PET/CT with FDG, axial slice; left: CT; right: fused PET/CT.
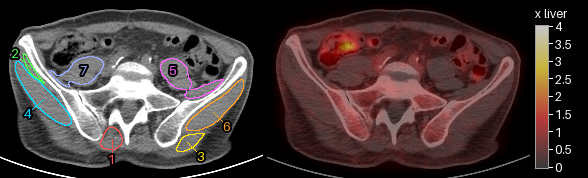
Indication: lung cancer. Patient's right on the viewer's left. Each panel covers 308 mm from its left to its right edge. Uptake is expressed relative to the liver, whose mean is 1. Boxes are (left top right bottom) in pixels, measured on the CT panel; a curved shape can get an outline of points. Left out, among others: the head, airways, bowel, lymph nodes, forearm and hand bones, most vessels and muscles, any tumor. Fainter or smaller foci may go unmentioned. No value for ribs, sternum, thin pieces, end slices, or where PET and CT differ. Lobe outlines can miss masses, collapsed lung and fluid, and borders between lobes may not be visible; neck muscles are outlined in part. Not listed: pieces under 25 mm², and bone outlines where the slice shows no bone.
The slice passes through the pelvis.
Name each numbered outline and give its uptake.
1: right deep back muscles, mean uptake 0.4 times the liver's
2: right gluteus minimus
3: left gluteus maximus
4: right gluteus medius, mean uptake 0.4 times the liver's
5: left iliopsoas, mean uptake 0.3 times the liver's
6: left gluteus medius, mean uptake 0.3 times the liver's
7: right iliopsoas, mean uptake 0.4 times the liver's
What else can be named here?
Left iliac artery: (143 54 151 61)
Right iliac artery: (109 50 128 66)
Left iliac vein: (140 58 156 73)
Right iliac vein: (103 65 113 75)
Left deep back muscles: (131 126 153 151); mean uptake 0.3 times the liver's
Right gluteus maximus: (45 122 84 151); mean uptake 0.3 times the liver's
Left ilium: outline 238,57 245,60 241,75 184,121 174,143 161,146 155,139 155,132 160,124 182,102 201,99 214,91 228,77; mean uptake 0.7 times the liver's
Right ilium: outline 26,35 31,38 37,57 50,76 64,88 78,93 81,103 97,123 100,132 98,139 92,140 81,134 59,93 35,69 19,43; mean uptake 0.8 times the liver's
Sacrum: outline 114,76 131,81 146,79 157,90 179,102 173,107 148,111 145,121 136,122 130,128 126,143 120,124 109,123 110,115 117,111 122,122 128,125 145,104 143,99 114,98 101,111 105,121 102,123 83,103 79,94 81,91 103,87; mean uptake 0.8 times the liver's
Vertebra: (119 62 149 73)
Further areas of uptake in the abdomen or pelvis: (73 42 86 49); peak uptake 2.6 times the liver's mean.